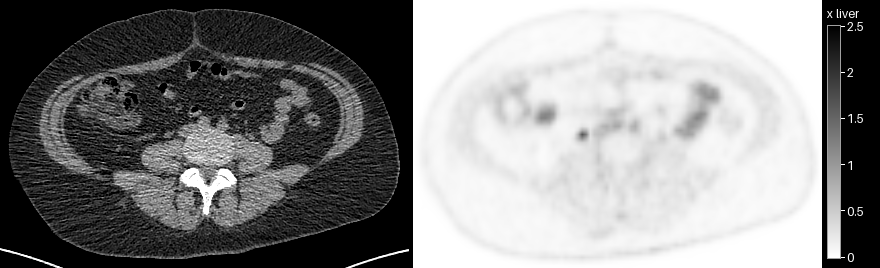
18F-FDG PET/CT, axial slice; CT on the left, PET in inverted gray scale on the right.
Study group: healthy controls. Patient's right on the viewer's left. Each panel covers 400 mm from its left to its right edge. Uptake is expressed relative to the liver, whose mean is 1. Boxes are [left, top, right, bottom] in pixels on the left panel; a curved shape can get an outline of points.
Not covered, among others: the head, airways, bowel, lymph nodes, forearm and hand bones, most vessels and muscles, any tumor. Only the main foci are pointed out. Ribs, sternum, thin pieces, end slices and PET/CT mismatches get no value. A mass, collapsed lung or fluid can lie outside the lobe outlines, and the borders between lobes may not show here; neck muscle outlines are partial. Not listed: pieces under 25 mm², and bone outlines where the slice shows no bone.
Abdomen.
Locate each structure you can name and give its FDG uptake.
[{"structure": "left common iliac artery", "location": "[217, 119, 228, 129]"}, {"structure": "right common iliac artery", "location": "[197, 116, 210, 127]"}, {"structure": "left common iliac vein", "location": "[200, 127, 210, 129]"}, {"structure": "right common iliac vein", "location": "[183, 124, 195, 133]"}, {"structure": "left deep back muscles", "location": "[216, 179, 281, 224]", "uptake": "mean uptake 0.2 times the liver's"}, {"structure": "right deep back muscles", "location": "[136, 182, 199, 227]", "uptake": "mean uptake 0.2 times the liver's"}, {"structure": "left psoas", "location": "[236, 136, 270, 169]", "uptake": "mean uptake 0.3 times the liver's"}, {"structure": "right psoas", "location": "[143, 139, 181, 170]", "uptake": "mean uptake 0.3 times the liver's"}, {"structure": "vertebrae (parts of two levels)", "location": "[180, 168, 196, 183] and [219, 170, 235, 183] and outline 194,174 198,174 205,187 210,187 217,176 224,177 230,184 211,194 207,213 203,212 203,196 199,188 188,184"}]